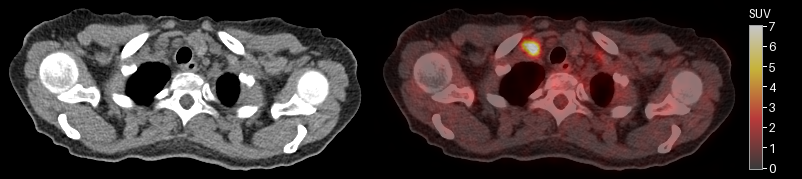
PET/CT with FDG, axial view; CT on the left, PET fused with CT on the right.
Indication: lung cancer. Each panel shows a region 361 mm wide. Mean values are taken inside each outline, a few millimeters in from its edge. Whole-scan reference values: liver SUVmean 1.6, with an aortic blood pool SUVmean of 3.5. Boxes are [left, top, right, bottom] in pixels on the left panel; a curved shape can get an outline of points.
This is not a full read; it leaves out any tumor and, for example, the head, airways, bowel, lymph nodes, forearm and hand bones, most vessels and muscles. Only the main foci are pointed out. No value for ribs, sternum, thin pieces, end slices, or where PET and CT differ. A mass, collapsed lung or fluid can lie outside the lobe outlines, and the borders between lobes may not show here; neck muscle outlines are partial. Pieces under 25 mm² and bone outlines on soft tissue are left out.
Level of the thoracic inlet.
The left upper lobe is at [217, 75, 238, 104]. Right upper lobe, [128, 63, 168, 101], SUVmean 0.5, well below the liver. Left thyroid lobe: [188, 34, 206, 55]. Left deep back muscles, [188, 114, 218, 139], SUVmean 0.7. The right deep back muscles are at [149, 109, 179, 133], SUVmean 0.7. The left clavicle is at [219, 32, 243, 55]. The right clavicle is at [122, 33, 148, 57]. The left humerus is at [295, 71, 328, 105], SUVmean 0.7. The right humerus is at [40, 52, 78, 94], SUVmean 0.6. Left scapula outline 294,94 317,108 298,119 305,134 294,151 285,152 285,146 297,134 298,121 285,114 275,117 271,108 276,102 288,101: SUVmean 1.3. The right scapula is at [56, 83, 99, 105] and [58, 114, 79, 138], SUVmean 1.2. Vertebrae (parts of two levels) at [173, 72, 202, 88] and outline 174,91 185,91 178,98 185,111 196,102 189,91 199,91 202,101 218,114 214,116 207,111 197,111 183,122 173,108 156,108 160,100 170,97. Right ribs at [122, 66, 136, 76] and [156, 86, 171, 98] and [114, 95, 132, 107]. The left ribs are at [239, 74, 253, 85] and [203, 85, 214, 99] and [237, 106, 256, 116].
Focal uptake in the lower neck or upper chest, right of the midline, next to the right clavicle, at [146, 38, 166, 56]: peak above SUV 7, the top of the scale.